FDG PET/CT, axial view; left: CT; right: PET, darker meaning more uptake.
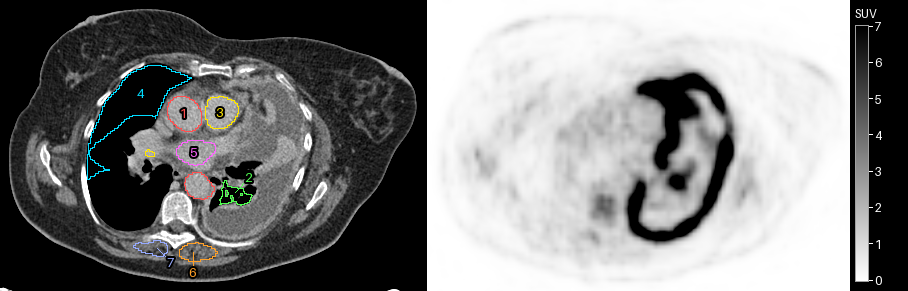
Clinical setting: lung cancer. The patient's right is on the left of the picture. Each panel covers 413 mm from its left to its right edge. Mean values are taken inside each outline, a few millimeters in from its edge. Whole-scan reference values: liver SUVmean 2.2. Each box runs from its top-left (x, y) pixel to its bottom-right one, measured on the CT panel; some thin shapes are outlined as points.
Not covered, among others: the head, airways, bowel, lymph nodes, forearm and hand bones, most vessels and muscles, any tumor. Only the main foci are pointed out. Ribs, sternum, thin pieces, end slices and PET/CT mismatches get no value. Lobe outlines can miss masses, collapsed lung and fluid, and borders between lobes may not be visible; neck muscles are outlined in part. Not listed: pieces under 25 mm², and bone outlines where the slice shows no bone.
Thoracic level.
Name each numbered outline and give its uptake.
1: aorta, SUVmean about 1.8, below the liver
2: left lower lobe
3: pulmonary artery, SUVmean about 2.1, similar to the liver
4: right upper lobe, SUVmean about 0.7, well below the liver
5: left atrium, SUVmean about 1.4, below the liver
6: left deep back muscles, SUVmean about 1.0
7: right deep back muscles, SUVmean about 1.1
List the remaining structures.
Right lower lobe: (87, 165) to (172, 230); SUVmean about 0.8, well below the liver
Right middle lobe: (90, 116) to (154, 170)
Left upper lobe: (243, 160) to (261, 169)
Left scapula: (307, 182) to (326, 208)
Right scapula: (40, 147) to (59, 184)
Sternum: (198, 64) to (231, 75)
Vertebra: (162, 193) to (190, 224) and (143, 231) to (193, 247); SUVmean about 3.5
Right ribs: (121, 63) to (143, 78) and (98, 92) to (109, 105) and (84, 122) to (94, 138) and (81, 168) to (98, 224)
Left ribs: (278, 74) to (292, 88) and (301, 105) to (311, 119) and (304, 134) to (311, 150) and (293, 168) to (303, 190) and (193, 221) to (251, 246)
Increased uptake in the chest, left of the midline covers (197, 71) to (307, 242) (peak over SUV 7, where the scale ends).